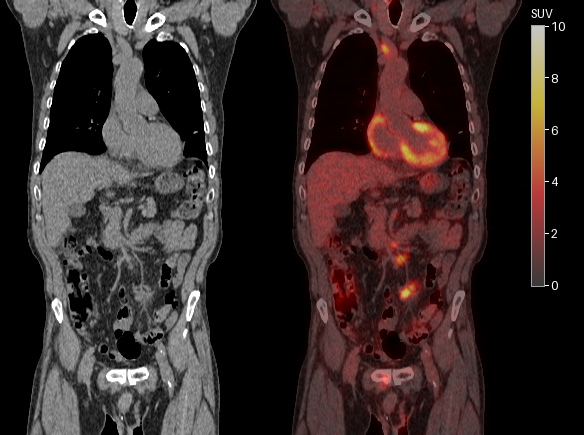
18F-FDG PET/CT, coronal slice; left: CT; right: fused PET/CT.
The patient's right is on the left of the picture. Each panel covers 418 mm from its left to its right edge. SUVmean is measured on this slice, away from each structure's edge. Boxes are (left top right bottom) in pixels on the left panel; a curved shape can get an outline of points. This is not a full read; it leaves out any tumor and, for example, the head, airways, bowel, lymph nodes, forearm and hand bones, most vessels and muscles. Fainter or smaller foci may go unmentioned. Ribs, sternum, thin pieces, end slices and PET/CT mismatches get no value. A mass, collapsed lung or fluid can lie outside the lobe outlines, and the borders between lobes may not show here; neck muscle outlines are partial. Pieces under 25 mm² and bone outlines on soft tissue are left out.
The plane lies in the middle of the trunk.
The gallbladder is at (68 202 84 216), SUVmean 1.2, below the liver. Liver (41 152 151 246) and (106 191 113 196): SUVmean 2.2. Left lower lobe, (184 133 206 162), SUVmean 0.3, well below the liver. The right lower lobe is at (40 137 104 171), SUVmean 0.4, well below the liver. Right middle lobe (46 111 107 141): SUVmean 0.5, well below the liver. Left upper lobe, (143 39 203 140), SUVmean 0.3, well below the liver. Right upper lobe (50 34 112 117): SUVmean 0.4, well below the liver. Pancreas, (102 206 120 248) and (141 199 155 216), SUVmean 1.8, below the liver. The stomach is at (154 171 183 192), SUVmean 1.9, similar to the liver. Left thyroid lobe, (132 2 145 29) and (128 26 129 31), SUVmean 1.2, below the liver. Right thyroid lobe (112 0 127 35): SUVmean 1.5, below the liver. Myocardium outline 149,122 164,122 178,131 183,149 181,150 180,158 174,164 157,166 156,164 149,164 138,155 134,137 142,144 145,153 154,159 166,161 171,159 177,151 177,141 173,133 167,128 153,128 146,125: SUVmean 5.2, well above the liver. Right atrium, (101 116 133 156), SUVmean 2.8, above the liver. Left ventricle (134 126 176 160): SUVmean 2.9, above the liver. Right ventricle: (127 142 137 156). Aorta (115 60 143 132): SUVmean 1.7, below the liver. Left external iliac or femoral artery at outline 158,343 162,343 162,344 163,345 164,345 164,350 165,351 165,359 166,360 166,361 168,364 168,365 170,367 170,368 171,369 171,372 172,373 172,380 169,380 169,379 167,376 167,373 166,372 166,367 165,366 165,358 164,357 163,357 163,354 162,353 162,352 161,351 160,351 158,348. Right external iliac or femoral artery: outline 88,347 93,347 93,351 84,360 84,370 82,378 79,380 78,367. Left external iliac or femoral vein, (156 351 166 378), SUVmean 1.4, below the liver. Right external iliac or femoral vein, (83 354 94 378), SUVmean 1.5, below the liver. Portal and splenic vein: (137 204 142 207) and (118 208 120 213). Pulmonary artery (134 90 157 115): SUVmean 1.6, below the liver. Left gluteus minimus: (195 306 197 312). The left iliopsoas is at (167 306 188 370), SUVmean 1.0. Right iliopsoas (59 321 81 368): SUVmean 1.0. The left pubic bone is at (127 367 148 383), SUVmean 1.2. Left ilium (186 291 198 320) and (184 330 186 336): SUVmean 0.8. Right pubic bone, (106 369 125 383), SUVmean 1.7 outside the focus. Right ilium (52 298 61 321): SUVmean 0.8. Left clavicle, (145 13 164 31), SUVmean 0.8. The right clavicle is at (89 9 105 25), SUVmean 0.7. Right ribs at (85 28 97 35) and (68 41 73 48) and (55 62 60 70) and (50 81 54 89) and (47 97 51 108) and (43 118 48 128) and (38 139 44 149) and (34 161 39 173) and (34 186 39 198). The left ribs are at (157 32 172 40) and (179 43 187 51) and (193 66 197 74) and (198 82 202 91) and (200 101 204 111) and (204 122 208 132) and (206 142 211 153) and (210 165 213 177) and (207 189 213 198).
A focus of increased uptake lies in the chest, near the midline, at (115 43 125 55); peak SUV 7.2 in this picture. Focal uptake over the right pubic body, at (118 377 121 380): peak SUV 4.3 in this picture.
Further areas of uptake in the abdomen or pelvis: (135 283 150 297) and (130 255 140 263); brightest of these: peak SUV 8.9 in this picture.